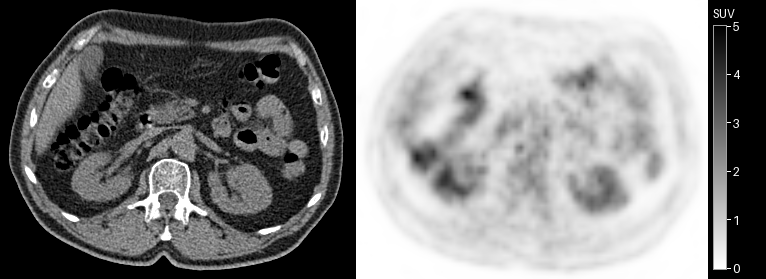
FDG PET/CT, axial view; CT on the left, PET in inverted gray scale on the right.
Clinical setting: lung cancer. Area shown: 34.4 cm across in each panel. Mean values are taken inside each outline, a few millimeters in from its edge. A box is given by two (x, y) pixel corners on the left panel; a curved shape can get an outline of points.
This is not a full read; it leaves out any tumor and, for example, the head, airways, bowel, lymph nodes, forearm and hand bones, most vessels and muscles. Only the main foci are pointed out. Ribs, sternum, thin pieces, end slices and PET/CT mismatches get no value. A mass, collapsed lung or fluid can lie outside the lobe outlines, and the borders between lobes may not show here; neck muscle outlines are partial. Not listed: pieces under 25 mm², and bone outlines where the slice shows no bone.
Abdominal level.
[{"structure": "gallbladder", "location": "(78, 46)-(102, 78)", "uptake": "SUVmean 1.0"}, {"structure": "left kidney", "location": "(208, 163)-(271, 213)", "uptake": "SUVmean 2.5"}, {"structure": "right kidney", "location": "(71, 152)-(131, 201)", "uptake": "SUVmean 2.8"}, {"structure": "liver", "location": "(35, 59)-(82, 153)"}, {"structure": "pancreas", "location": "(151, 100)-(193, 122)", "uptake": "SUVmean 1.4"}, {"structure": "aorta", "location": "(171, 131)-(194, 156)", "uptake": "SUVmean 1.8"}, {"structure": "inferior vena cava", "location": "(143, 129)-(157, 138)"}, {"structure": "left deep back muscles", "location": "(175, 217)-(248, 255)", "uptake": "SUVmean 0.9"}, {"structure": "right deep back muscles", "location": "(81, 212)-(159, 250)", "uptake": "SUVmean 0.9"}, {"structure": "left psoas", "location": "(194, 179)-(197, 196)"}, {"structure": "right psoas", "location": "(138, 177)-(144, 193)"}, {"structure": "vertebrae (parts of two levels)", "location": "outline (163, 159) (187, 165) (188, 201) (205, 211) (205, 215) (189, 211) (185, 224) (175, 207) (178, 196) (171, 190) (157, 194) (159, 205) (148, 221) (144, 205) (128, 207) (148, 198) (152, 166) and (163, 228)-(170, 239)", "uptake": "SUVmean 1.8"}, {"structure": "right ribs", "location": "(43, 75)-(54, 85) and (31, 108)-(36, 125) and (25, 166)-(34, 181) and (61, 212)-(77, 221)"}, {"structure": "left ribs", "location": "(312, 89)-(321, 102) and (322, 126)-(327, 144) and (308, 192)-(321, 205) and (260, 226)-(279, 233)"}]
Further areas of uptake in the abdomen or pelvis: (108, 92)-(115, 97) and (60, 154)-(64, 160); brightest of these: peak SUV 4.6 in this picture.